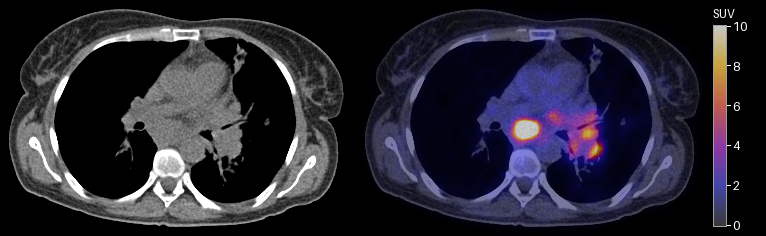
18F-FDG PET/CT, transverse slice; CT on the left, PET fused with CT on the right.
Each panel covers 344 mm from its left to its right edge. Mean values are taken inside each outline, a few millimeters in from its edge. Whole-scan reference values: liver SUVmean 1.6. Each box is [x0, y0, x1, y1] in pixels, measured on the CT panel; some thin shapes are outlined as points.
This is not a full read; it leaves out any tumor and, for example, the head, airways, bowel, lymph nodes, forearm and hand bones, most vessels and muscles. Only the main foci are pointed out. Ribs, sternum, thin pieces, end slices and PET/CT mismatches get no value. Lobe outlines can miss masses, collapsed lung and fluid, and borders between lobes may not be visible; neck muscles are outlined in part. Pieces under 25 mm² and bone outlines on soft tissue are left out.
The slice passes through the chest.
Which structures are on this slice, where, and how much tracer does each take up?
| Structure | Location | Uptake |
|---|---|---|
| left lower lobe | [191, 132, 291, 203] | SUVmean 0.6, well below the liver |
| right lower lobe | [55, 122, 156, 197] | SUVmean 0.4, well below the liver |
| right middle lobe | [89, 99, 130, 123] | - |
| left upper lobe | [206, 38, 295, 140] | SUVmean 0.6, well below the liver |
| right upper lobe | [55, 41, 187, 126] | SUVmean 0.4, well below the liver |
| aorta | [159, 70, 191, 97] and [180, 138, 204, 163] | SUVmean 1.6, similar to the liver |
| main pulmonary artery | [195, 61, 222, 94] | SUVmean 1.3, below the liver |
| pulmonary artery | [131, 107, 170, 120] | - |
| left deep back muscles | [171, 199, 202, 217] | SUVmean 0.7 |
| right deep back muscles | [135, 196, 162, 214] | SUVmean 0.6 |
| left scapula | [278, 156, 315, 195] | - |
| right scapula | [29, 137, 60, 180] | - |
| sternum | [171, 29, 198, 40] | - |
| vertebrae (parts of two levels) | [154, 150, 178, 171] and [174, 179, 182, 194] and [154, 182, 162, 192] and [155, 192, 174, 206] | - |
| right ribs | [95, 35, 128, 47] and [55, 76, 68, 100] and [51, 127, 56, 154] and [65, 172, 84, 195] and [119, 172, 154, 201] | - |
| left ribs | [276, 59, 295, 92] and [286, 136, 298, 163] and outline 186,174 196,190 221,209 204,207 184,184 183,179 and [254, 182, 276, 206] | - |
An area of increased uptake lies in the chest, left of the midline, next to the left lower lobe and the left upper lobe, covering [152, 108, 248, 161]; peak above SUV 10, the top of the scale.